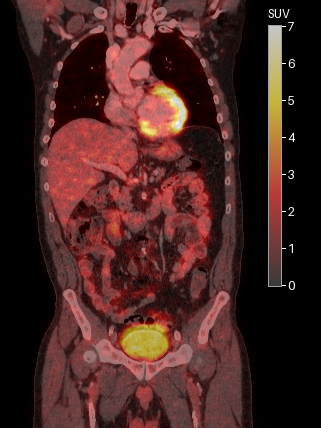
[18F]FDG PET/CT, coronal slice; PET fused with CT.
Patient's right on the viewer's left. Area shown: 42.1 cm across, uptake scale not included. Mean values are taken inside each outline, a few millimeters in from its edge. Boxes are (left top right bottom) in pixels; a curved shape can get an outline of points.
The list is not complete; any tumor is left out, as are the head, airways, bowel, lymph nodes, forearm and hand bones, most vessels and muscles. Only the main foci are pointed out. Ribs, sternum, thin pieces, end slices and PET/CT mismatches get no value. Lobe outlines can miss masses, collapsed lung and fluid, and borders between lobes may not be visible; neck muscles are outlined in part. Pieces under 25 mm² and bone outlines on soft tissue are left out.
The plane lies in the middle of the trunk.
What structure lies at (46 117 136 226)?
Liver, mean SUV 2.0.
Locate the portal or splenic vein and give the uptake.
Outline 85,161 115,164 124,172 127,178 124,180 111,171 97,168 and (149 176 152 181); mean SUV 1.9, similar to the liver.
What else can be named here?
Pancreas: (114 186 131 211) and (155 167 164 180); mean SUV 1.4, below the liver
Heart muscle: outline 161,86 171,89 183,101 186,108 185,122 171,134 163,137 151,137 141,130 139,126 140,116 149,129 163,131 172,126 179,115 177,105 171,98 163,94 154,94 154,89; mean SUV 5.7, well above the liver
Left lobe of the thyroid: (137 0 145 14)
Upper lobe of the left lung: (150 33 217 126); mean SUV 0.5, well below the liver
Right atrium: (103 92 134 126); mean SUV 1.6, below the liver
Right iliac bone: outline 68,289 75,294 76,303 89,324 89,338 83,336 70,304 63,295 63,292; mean SUV 1.4
Left acetabulum and pubis: outline 182,344 186,344 190,349 189,358 185,362 164,366 149,379 146,379 146,361 155,361 166,356 169,352 176,352; mean SUV 1.3
Stomach with its contents: (149 140 183 160); mean SUV 2.1, similar to the liver
Left clavicle: (153 7 165 20); mean SUV 1.2
IVC: (123 127 136 137)
Lower lobe of the right lung: (79 114 107 121) and (51 124 62 135)
Right external iliac or femoral vein: (110 332 116 343)
Middle lobe of the right lung: (53 86 107 126); mean SUV 0.6, well below the liver
Right gluteus minimus: (66 306 75 335); mean SUV 1.0
Left ventricle: (141 95 178 130); mean SUV 2.4, above the liver
Left external iliac or femoral vein: (171 337 178 348)
Left gluteus minimus: (212 309 225 344); mean SUV 0.9
Left external iliac or femoral artery: (174 331 180 340)
Right pelvic bone: outline 102,339 106,339 114,349 122,352 132,360 141,361 143,363 141,378 139,379 122,363 101,360 96,345; mean SUV 1.4
Right femur: (83 349 95 363)
Right ribs: (90 26 103 32) and (71 41 77 48) and (57 62 62 70) and (53 82 56 87) and (50 101 55 109) and (48 118 53 126) and (43 135 48 141) and (41 157 46 165) and (45 183 47 190) and (49 213 53 220)
Right iliopsoas muscle: (80 304 105 341) and (71 363 89 377); mean SUV 0.9
Lower lobe of the left lung: (214 127 219 132)
Right clavicle: (94 6 106 18); mean SUV 0.9
Right lobe of the thyroid: (116 0 124 17)
Left iliopsoas muscle: outline 212,298 213,306 197,328 197,336 195,337 195,350 197,351 194,351 189,344 182,340 182,330 196,311 and (196 362 213 379); mean SUV 0.8
Left atrium: (139 95 152 115)
Bladder: (122 331 167 360); SUV up to 6.1 here
Aorta: (110 39 149 104); mean SUV 1.7, similar to the liver
Pulmonary artery: (129 61 148 78); mean SUV 1.7, similar to the liver
Left femur: (196 357 201 362)
Right iliac artery: (108 326 113 335)
Left ribs: (158 24 170 32) and (186 39 191 46) and (200 58 204 66) and (208 79 211 85) and (214 95 217 103) and (216 114 221 122) and (222 131 227 138) and (225 151 230 160) and (225 177 228 184) and (226 204 230 213)
Upper lobe of the right lung: (57 33 107 90); mean SUV 0.5, well below the liver
Left iliac bone: outline 221,291 227,294 227,300 216,313 213,325 208,329 206,340 201,343 198,341 200,326 212,310 218,292; mean SUV 1.5